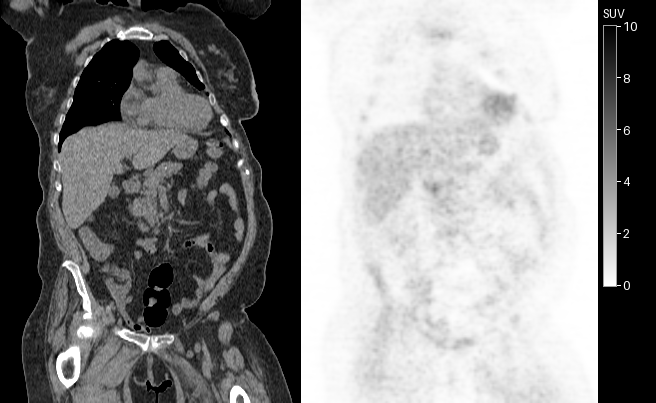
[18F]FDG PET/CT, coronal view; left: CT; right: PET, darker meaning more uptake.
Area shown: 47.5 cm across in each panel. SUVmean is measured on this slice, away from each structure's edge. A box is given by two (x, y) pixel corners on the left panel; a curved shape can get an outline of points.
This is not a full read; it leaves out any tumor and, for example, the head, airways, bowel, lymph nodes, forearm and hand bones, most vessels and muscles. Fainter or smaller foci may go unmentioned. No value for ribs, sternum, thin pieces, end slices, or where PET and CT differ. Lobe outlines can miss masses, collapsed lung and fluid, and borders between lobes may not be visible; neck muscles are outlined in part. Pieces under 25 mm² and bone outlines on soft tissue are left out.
The plane lies in the front part of the trunk.
Gallbladder (109, 186)-(118, 196): mean SUV 0.8. Liver, (59, 124)-(187, 228), mean SUV 2.0. The lower lobe of the right lung is at outline (65, 122) (85, 122) (86, 124) (97, 125) (81, 126) (75, 132) (68, 134) (61, 142) (59, 149) (59, 135). The middle lobe of the right lung is at (65, 88)-(126, 123), mean SUV 0.4. The upper lobe of the left lung is at outline (159, 41) (167, 41) (178, 55) (192, 67) (197, 80) (203, 84) (203, 89) (195, 87) (175, 68) (166, 65) (160, 59) (153, 48) (155, 43), mean SUV 0.4. Upper lobe of the right lung, (75, 39)-(138, 93), mean SUV 0.4. Pancreas, outline (164, 161) (172, 161) (173, 163) (175, 161) (176, 163) (181, 163) (181, 166) (179, 170) (170, 175) (166, 177) (164, 175) (156, 186) (156, 220) (150, 224) (144, 215) (140, 215) (139, 210) (134, 205) (134, 201) (143, 198) (141, 189) (143, 188) (145, 171) (148, 169) (153, 171), mean SUV 1.9. The stomach with its contents is at (173, 139)-(197, 158), mean SUV 2.1. Heart muscle (171, 92)-(211, 125): mean SUV 2.5. The right atrium is at (120, 84)-(150, 125), mean SUV 1.4. Left ventricle at (191, 103)-(203, 113). Right ventricle, (143, 75)-(201, 128), mean SUV 1.4. Aorta, (133, 62)-(146, 81), mean SUV 1.2. Right external iliac or femoral artery: (105, 304)-(112, 314). Right external iliac or femoral vein: (108, 313)-(114, 323). The portal or splenic vein is at (126, 154)-(131, 158). The pulmonary artery is at (157, 67)-(172, 74). Right gluteus medius, (51, 281)-(65, 323), mean SUV 0.5. Right gluteus minimus, (63, 274)-(76, 321), mean SUV 0.7. Right iliopsoas muscle, (86, 287)-(106, 321) and (81, 341)-(88, 359), mean SUV 1.3. Left pubis (151, 334)-(172, 348): mean SUV 1.9. Right iliac bone and acetabulum, outline (65, 261) (74, 262) (79, 268) (89, 302) (90, 318) (84, 316) (86, 312) (82, 306) (84, 300) (77, 291) (75, 279) (70, 270) (63, 265), mean SUV 2.1. The right pubis is at (117, 328)-(148, 350), mean SUV 1.7. Left femur, (230, 386)-(249, 402), mean SUV 1.4. Right femur (56, 345)-(79, 387) and (77, 321)-(92, 338): mean SUV 1.5. Sternum at (120, 26)-(151, 38). The right ribs are at (84, 56)-(91, 66) and (73, 77)-(79, 85) and (68, 99)-(72, 106) and (60, 114)-(64, 123) and (54, 135)-(58, 143) and (54, 161)-(59, 170) and (55, 182)-(60, 188). Left ribs: (180, 51)-(186, 59) and (196, 71)-(201, 81) and (209, 94)-(214, 104) and (220, 116)-(227, 125).